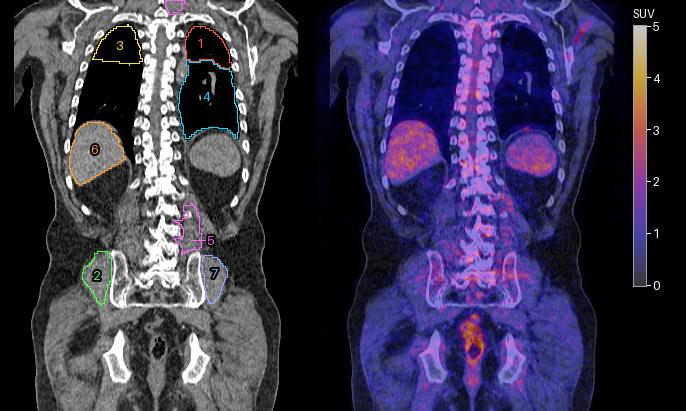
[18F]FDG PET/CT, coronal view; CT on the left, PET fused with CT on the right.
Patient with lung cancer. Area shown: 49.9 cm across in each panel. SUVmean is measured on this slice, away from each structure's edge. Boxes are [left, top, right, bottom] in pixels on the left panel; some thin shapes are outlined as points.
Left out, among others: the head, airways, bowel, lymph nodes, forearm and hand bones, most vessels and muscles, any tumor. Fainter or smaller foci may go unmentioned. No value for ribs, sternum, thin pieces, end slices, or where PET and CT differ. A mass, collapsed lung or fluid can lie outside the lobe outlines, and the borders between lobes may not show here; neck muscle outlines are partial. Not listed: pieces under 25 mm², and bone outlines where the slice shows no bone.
The plane lies in the back part of the trunk.
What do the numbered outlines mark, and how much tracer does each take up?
1: upper lobe of the left lung, mean SUV 0.5
2: right gluteus medius, mean SUV 1.1
3: upper lobe of the right lung, mean SUV 0.6
4: lower lobe of the left lung, mean SUV 0.6
5: left paraspinal muscles, mean SUV 1.5
6: liver, mean SUV 2.2
7: left gluteus medius, mean SUV 1.2
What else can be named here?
Lower lobe of the right lung: [75, 60, 140, 160]; mean SUV 0.7
Spleen: [190, 135, 240, 175]; mean SUV 1.9
Aorta: [176, 60, 187, 83]
Right paraspinal muscles: [118, 201, 153, 262] and [134, 0, 154, 16] and [135, 265, 142, 269]; mean SUV 1.1
Left gluteus maximus: [213, 289, 264, 410]; mean SUV 0.9
Right gluteus maximus: [47, 287, 93, 410]; mean SUV 0.8
Left iliac bone: [185, 251, 203, 307]; mean SUV 1.7
Left pelvic bone: [182, 334, 208, 382]; mean SUV 1.1
Right iliac bone: [110, 250, 129, 307]; mean SUV 1.6
Right pelvic bone: [103, 330, 129, 382]; mean SUV 1.1
Sacrum: [124, 276, 189, 307]; mean SUV 1.1
Left scapula: outline 246,0 253,1 250,7 238,13 237,20 239,23 243,23 246,28 248,46 256,49 253,82 250,76 246,32 242,25 240,27 241,24 238,23 235,17 229,14 229,11 237,11 242,8; mean SUV 1.5
Right scapula: outline 69,0 78,0 82,8 92,9 93,11 94,9 102,10 91,12 87,17 87,20 84,20 86,16 85,11 81,8 73,7 69,3 and outline 82,21 80,25 75,30 75,38 73,43 72,52 71,53 66,53 63,50 63,43 64,41 71,41 74,38 74,30 76,26 78,26; mean SUV 1.2
Vertebrae (parts of 18 levels): [158, 0, 162, 3] and [155, 8, 166, 16] and [138, 13, 182, 29] and [144, 30, 156, 40] and [166, 30, 174, 38] and [150, 41, 154, 52] and [167, 43, 170, 55] and [148, 58, 154, 72] and [163, 60, 170, 74] and [144, 75, 153, 87] and [161, 75, 168, 89] and [144, 90, 151, 102] and [160, 90, 166, 100] and [143, 105, 149, 113] and [161, 105, 166, 113] and [161, 116, 168, 130] and [141, 118, 148, 128] and [141, 131, 152, 153] and [160, 131, 171, 151] and [143, 150, 171, 175] and [150, 167, 174, 194] and [143, 173, 149, 183] and [172, 186, 184, 200] and [145, 190, 148, 198] and [155, 197, 171, 215] and [173, 205, 179, 217] and [147, 210, 149, 215] and [152, 216, 174, 235] and [175, 225, 179, 235] and [147, 233, 173, 254] and [144, 240, 147, 247] and [174, 244, 177, 252] and [143, 248, 172, 269] and [172, 259, 175, 265] and [141, 265, 176, 279]; mean SUV 1.8
Right ribs: [113, 13, 137, 22] and [94, 30, 103, 38] and [138, 30, 143, 37] and [142, 43, 148, 50] and [85, 45, 93, 55] and [144, 54, 148, 65] and [80, 62, 87, 72] and [142, 68, 146, 78] and [75, 79, 82, 89] and [140, 84, 143, 95] and [72, 96, 78, 106] and [138, 101, 142, 110] and [69, 114, 75, 127] and [134, 116, 141, 127] and [134, 135, 140, 145] and [65, 141, 69, 151] and [135, 154, 140, 162] and [66, 175, 71, 187] and [130, 180, 135, 187] and [82, 205, 89, 213]
Left ribs: [182, 13, 213, 23] and [177, 30, 182, 37] and [222, 32, 229, 40] and [172, 43, 178, 52] and [230, 49, 236, 59] and [171, 56, 174, 67] and [232, 64, 237, 70] and [169, 73, 173, 82] and [168, 86, 171, 97] and [235, 90, 242, 98] and [168, 101, 173, 110] and [238, 103, 245, 113] and [169, 116, 177, 125] and [240, 120, 246, 132] and [171, 131, 178, 140] and [243, 141, 248, 151] and [174, 150, 180, 159] and [242, 169, 246, 181] and [180, 176, 187, 183] and [230, 195, 236, 205]